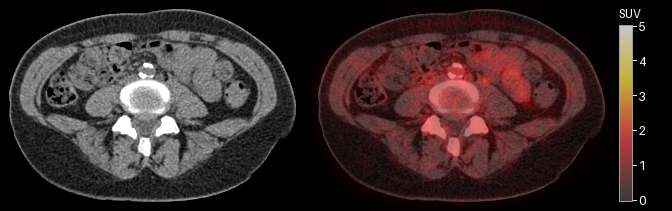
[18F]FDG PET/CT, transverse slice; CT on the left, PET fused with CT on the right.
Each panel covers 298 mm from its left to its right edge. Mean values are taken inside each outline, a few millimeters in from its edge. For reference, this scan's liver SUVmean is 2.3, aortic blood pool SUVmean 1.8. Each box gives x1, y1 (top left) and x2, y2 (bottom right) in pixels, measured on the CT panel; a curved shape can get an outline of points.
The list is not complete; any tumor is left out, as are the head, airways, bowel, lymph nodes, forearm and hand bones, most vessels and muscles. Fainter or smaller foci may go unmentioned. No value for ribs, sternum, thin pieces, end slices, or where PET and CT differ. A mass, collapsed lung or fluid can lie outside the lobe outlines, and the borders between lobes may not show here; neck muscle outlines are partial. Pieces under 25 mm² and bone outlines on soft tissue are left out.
Abdominal level.
Structures:
- Aorta: x1=145 y1=68 x2=151 y2=73
- Right common iliac artery: x1=138 y1=71 x2=144 y2=76
- Left deep back muscles: x1=154 y1=134 x2=214 y2=174; SUVmean about 0.7
- Right deep back muscles: x1=75 y1=131 x2=139 y2=176; SUVmean about 0.6
- Left psoas: x1=171 y1=82 x2=204 y2=116; SUVmean about 0.7
- Right psoas: x1=86 y1=85 x2=117 y2=114; SUVmean about 0.8
- Vertebrae (parts of two levels): outline 137,82 154,82 165,86 168,91 167,99 162,96 157,88 143,84 132,88 128,92 127,101 123,101 120,97 122,89 and x1=112 y1=115 x2=130 y2=131 and x1=162 y1=115 x2=177 y2=133 and x1=120 y1=126 x2=136 y2=136 and x1=155 y1=126 x2=171 y2=134 and x1=138 y1=138 x2=150 y2=154